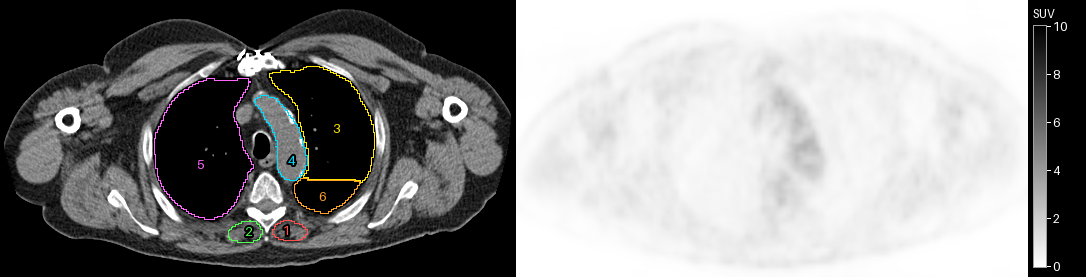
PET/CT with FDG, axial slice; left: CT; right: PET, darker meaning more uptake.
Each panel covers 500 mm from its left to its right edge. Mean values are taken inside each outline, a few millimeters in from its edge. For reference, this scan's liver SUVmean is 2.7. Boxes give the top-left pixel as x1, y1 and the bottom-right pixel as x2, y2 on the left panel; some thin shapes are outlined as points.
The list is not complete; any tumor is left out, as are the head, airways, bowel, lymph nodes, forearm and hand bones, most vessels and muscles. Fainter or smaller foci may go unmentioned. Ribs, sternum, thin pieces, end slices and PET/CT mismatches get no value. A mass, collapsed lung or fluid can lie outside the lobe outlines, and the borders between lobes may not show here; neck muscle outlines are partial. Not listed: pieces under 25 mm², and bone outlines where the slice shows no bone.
The slice passes through the chest.
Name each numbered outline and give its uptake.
1: left deep back muscles, SUVmean 0.6
2: right deep back muscles, SUVmean 0.9
3: left upper lobe, SUVmean 0.5, well below the liver
4: aorta, SUVmean 2.1, below the liver
5: right upper lobe, SUVmean 0.4, well below the liver
6: left lower lobe, SUVmean 0.4, well below the liver
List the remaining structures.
Left humerus: x1=442 y1=96 x2=467 y2=122; SUVmean 0.7
Right humerus: x1=55 y1=107 x2=80 y2=132; SUVmean 0.9
Left scapula: outline 408,181 416,184 413,195 409,198 401,198 382,223 369,226 370,223 381,220 390,211 404,184; SUVmean 0.9
Right scapula: outline 112,190 116,190 121,195 132,216 139,223 157,232 151,233 144,230 124,208 114,206 108,199
Sternum: x1=239 y1=52 x2=278 y2=75
Vertebrae (parts of two levels): x1=251 y1=173 x2=282 y2=202 and x1=272 y1=209 x2=283 y2=219 and x1=248 y1=209 x2=276 y2=231; SUVmean 1.6
Right ribs: x1=169 y1=64 x2=213 y2=99 and x1=143 y1=129 x2=151 y2=165 and x1=154 y1=189 x2=180 y2=220
Left ribs: x1=314 y1=58 x2=353 y2=79 and x1=375 y1=113 x2=384 y2=154 and outline 366,194 368,194 367,199 353,216 339,222 329,220